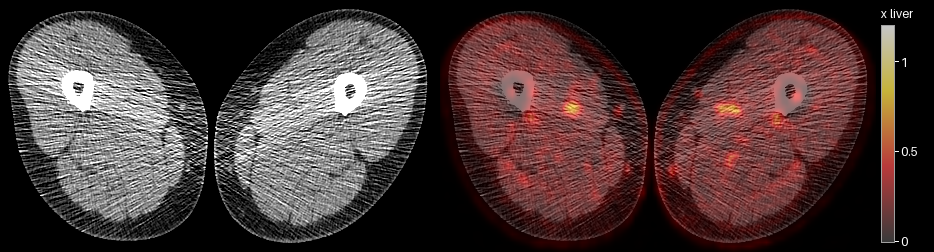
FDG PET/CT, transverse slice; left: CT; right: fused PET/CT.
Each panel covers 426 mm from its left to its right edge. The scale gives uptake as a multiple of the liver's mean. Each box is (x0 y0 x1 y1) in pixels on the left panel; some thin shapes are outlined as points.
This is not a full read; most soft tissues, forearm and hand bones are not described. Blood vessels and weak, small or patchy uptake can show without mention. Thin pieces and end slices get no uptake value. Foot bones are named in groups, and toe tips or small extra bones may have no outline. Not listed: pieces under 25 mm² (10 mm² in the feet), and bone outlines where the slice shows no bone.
The slice passes through the thighs.
[{"structure": "left femur", "location": "(333 72 367 114)", "uptake": "about 0.2 x liver"}, {"structure": "right femur", "location": "(61 70 95 111)", "uptake": "about 0.1 x liver"}]